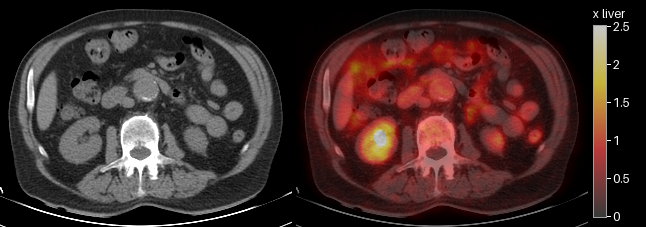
18F-FDG PET/CT, transverse slice; CT on the left, PET fused with CT on the right.
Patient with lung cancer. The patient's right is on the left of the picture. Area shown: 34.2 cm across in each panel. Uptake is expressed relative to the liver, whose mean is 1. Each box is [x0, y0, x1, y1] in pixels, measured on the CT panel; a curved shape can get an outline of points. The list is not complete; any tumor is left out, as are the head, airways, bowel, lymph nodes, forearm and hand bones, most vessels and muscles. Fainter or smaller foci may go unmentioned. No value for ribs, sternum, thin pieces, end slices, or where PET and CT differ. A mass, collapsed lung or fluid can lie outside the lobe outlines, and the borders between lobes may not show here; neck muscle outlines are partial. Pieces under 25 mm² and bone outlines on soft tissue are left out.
The slice passes through the abdomen.
Anatomy and uptake:
Left kidney: [184, 127, 206, 149]
Right kidney: [59, 117, 101, 163]; about 1.5 x liver
Liver: [37, 72, 56, 129]; here 0.8 times the whole liver's mean
Aorta: [133, 78, 159, 100]; about 1.0 x liver
IVC: [120, 96, 133, 107]
Left paraspinal muscles: [147, 166, 202, 198]; about 0.3 x liver
Right paraspinal muscles: [83, 173, 136, 200]; about 0.3 x liver
Left psoas muscle: [163, 127, 181, 156]
Right psoas muscle: [106, 128, 116, 159]
Vertebrae (parts of two levels): outline 144,116 156,127 158,152 171,161 158,163 155,173 154,166 146,162 142,166 140,180 138,168 134,164 102,171 102,168 123,155 123,124 133,117 and [128, 165, 134, 174]; about 1.0 x liver
Right ribs: [27, 95, 33, 108] and [39, 147, 46, 156]
Left rib: [243, 145, 247, 150]
Increased uptake in or close to the right kidney lies at [77, 129, 90, 148]; peak above the display maximum of 2.5 x liver.